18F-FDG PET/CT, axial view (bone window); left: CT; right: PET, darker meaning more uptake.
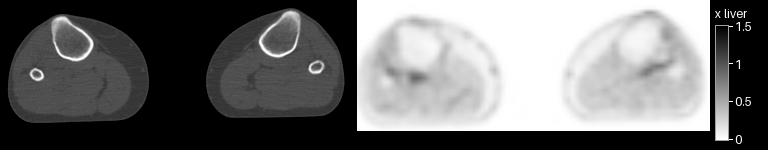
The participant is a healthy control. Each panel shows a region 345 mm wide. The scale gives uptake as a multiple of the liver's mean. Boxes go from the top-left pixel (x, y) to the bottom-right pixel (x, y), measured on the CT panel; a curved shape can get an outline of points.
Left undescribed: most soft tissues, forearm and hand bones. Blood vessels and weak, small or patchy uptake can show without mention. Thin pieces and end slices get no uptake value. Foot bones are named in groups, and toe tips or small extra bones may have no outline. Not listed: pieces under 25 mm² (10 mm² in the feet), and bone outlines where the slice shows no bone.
Lower legs.
[{"structure": "left fibula", "location": "(308, 59) to (324, 74)"}, {"structure": "right fibula", "location": "(29, 68) to (44, 81)"}, {"structure": "left tibia", "location": "(258, 10) to (301, 58)", "uptake": "about 0.1 x liver"}, {"structure": "right tibia", "location": "(50, 15) to (93, 62)", "uptake": "about 0.2 x liver"}]